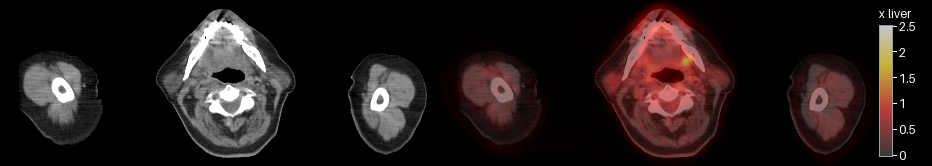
PET/CT with FDG, axial slice; CT on the left, PET fused with CT on the right.
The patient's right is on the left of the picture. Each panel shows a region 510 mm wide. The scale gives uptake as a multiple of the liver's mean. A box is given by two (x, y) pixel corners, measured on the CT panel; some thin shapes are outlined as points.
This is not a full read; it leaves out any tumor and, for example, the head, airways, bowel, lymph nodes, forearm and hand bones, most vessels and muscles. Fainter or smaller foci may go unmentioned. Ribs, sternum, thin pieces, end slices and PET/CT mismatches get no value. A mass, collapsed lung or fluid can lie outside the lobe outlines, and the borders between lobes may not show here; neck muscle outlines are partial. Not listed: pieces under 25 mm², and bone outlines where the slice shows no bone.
Level of the upper cervical spine.
On this slice:
- Left humerus: (371, 88)-(388, 110); mean uptake 0.2 times the liver's
- Right humerus: (52, 77)-(73, 101); mean uptake 0.3 times the liver's
- Cervical vertebrae (parts of two levels): (220, 86)-(238, 100) and (246, 90)-(254, 99) and (206, 93)-(212, 101) and (241, 98)-(253, 107) and (209, 102)-(217, 111) and (215, 105)-(228, 115) and (237, 106)-(246, 113)
A focus of increased uptake lies at the level of the upper neck, left of the midline, in front of the spine, at (244, 57)-(251, 64); peak uptake 1.7 times the liver's mean.